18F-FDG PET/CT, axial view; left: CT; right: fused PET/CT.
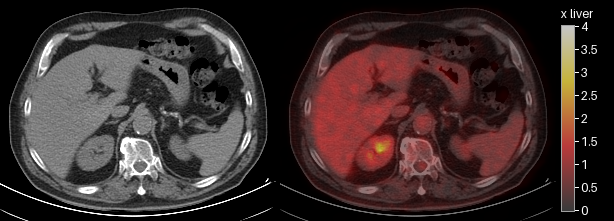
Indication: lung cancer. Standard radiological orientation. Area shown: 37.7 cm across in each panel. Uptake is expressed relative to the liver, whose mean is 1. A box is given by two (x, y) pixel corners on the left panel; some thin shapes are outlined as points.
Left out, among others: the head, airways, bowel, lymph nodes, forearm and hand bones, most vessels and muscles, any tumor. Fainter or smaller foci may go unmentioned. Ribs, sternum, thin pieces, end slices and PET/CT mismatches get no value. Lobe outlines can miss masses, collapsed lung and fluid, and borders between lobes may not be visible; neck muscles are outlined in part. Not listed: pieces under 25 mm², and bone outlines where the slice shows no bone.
Abdominal level.
| Structure | Location | Uptake |
|---|---|---|
| left adrenal gland | (160, 116)-(167, 130) | - |
| right adrenal gland | (106, 120)-(118, 123) | - |
| left kidney | (169, 135)-(189, 159) | - |
| right kidney | (77, 135)-(113, 170) | mean uptake 1.4 times the liver's |
| liver | (30, 44)-(145, 177) | here 1.0 times the whole liver's mean |
| spleen | (187, 107)-(243, 175) | mean uptake 0.7 times the liver's |
| stomach | (137, 55)-(189, 106) | mean uptake 0.6 times the liver's |
| aorta | (133, 115)-(151, 133) | mean uptake 0.9 times the liver's |
| inferior vena cava | (111, 105)-(129, 117) | - |
| portal and splenic vein | (79, 92)-(98, 104) and (194, 123)-(214, 130) | - |
| left deep back muscles | (146, 178)-(186, 197) | mean uptake 0.3 times the liver's |
| right deep back muscles | (101, 179)-(136, 199) | mean uptake 0.4 times the liver's |
| vertebrae (parts of two levels) | (120, 138)-(157, 179) and (138, 187)-(144, 194) | mean uptake 0.7 times the liver's |
| right ribs | (38, 65)-(45, 74) and (25, 98)-(29, 113) and (30, 149)-(44, 169) and (120, 161)-(124, 170) and (78, 187)-(98, 192) | - |
| left ribs | (235, 59)-(242, 69) and (246, 91)-(251, 104) and (241, 132)-(250, 151) and (154, 158)-(160, 168) and (195, 176)-(217, 187) | - |
Increased uptake in or close to the right kidney lies at (96, 143)-(105, 153); peak uptake 2.9 times the liver's mean.